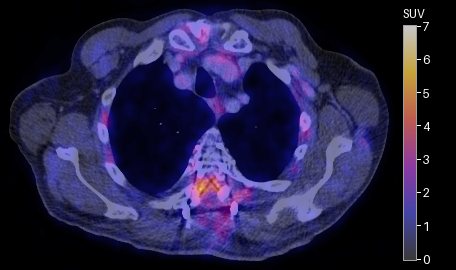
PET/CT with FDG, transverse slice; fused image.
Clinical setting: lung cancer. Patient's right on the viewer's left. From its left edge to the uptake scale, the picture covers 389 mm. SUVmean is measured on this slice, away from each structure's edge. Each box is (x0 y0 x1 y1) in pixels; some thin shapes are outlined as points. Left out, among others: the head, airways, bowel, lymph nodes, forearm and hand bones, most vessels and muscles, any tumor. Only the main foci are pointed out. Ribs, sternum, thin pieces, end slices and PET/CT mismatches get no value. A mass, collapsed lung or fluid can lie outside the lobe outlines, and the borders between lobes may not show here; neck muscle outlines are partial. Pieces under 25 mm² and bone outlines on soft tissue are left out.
Thoracic level.
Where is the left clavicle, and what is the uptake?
At (224 31 251 51); SUVmean 1.2.
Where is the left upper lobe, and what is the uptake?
At (219 65 299 179); SUVmean 0.6.
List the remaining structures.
Left scapula: outline 336,134 348,137 351,146 335,159 329,178 315,195 314,201 320,208 318,214 301,221 289,207 285,207 271,220 268,216 275,203 307,191 312,186 305,185 312,186 322,177 326,148; SUVmean 0.9
Right clavicle: (169 28 194 50); SUVmean 1.5
Left ribs: (267 63 289 84) and (300 113 309 130) and (295 145 305 159) and outline 230,161 233,168 249,181 255,183 286,180 289,182 288,186 279,190 269,190 248,184 234,176
Right upper lobe: (109 60 212 190); SUVmean 0.5
Vertebrae (parts of four levels): (207 128 217 132) and (203 133 217 144) and outline 215,141 222,143 231,157 229,171 234,173 234,165 248,180 247,186 223,172 223,180 216,182 220,187 224,184 231,186 227,195 229,199 224,202 217,198 220,188 213,181 214,174 211,177 211,173 206,171 197,179 195,169 181,177 187,166 192,166 190,162 196,160 202,145 202,155 205,152 222,155 and (206 147 214 152) and (184 178 207 197) and (185 194 197 204)
Right ribs: (133 40 162 66) and (103 88 114 106) and (98 123 108 142) and (106 163 125 184) and (150 187 188 208)
Right scapula: outline 67,147 76,149 79,172 84,180 110,201 133,206 136,210 134,217 119,218 106,214 105,203 79,179 73,163 58,155 58,148; SUVmean 1.0
Sternum: (185 20 212 41) and (218 23 231 38)
Focal uptake in the chest, near the midline, next to the spine, at (197 180 208 193): peak SUV 5.3 in this picture. At the edge of a vertebra, degenerative change or muscle can take up FDG; infection, inflammation or a tumor can look the same.